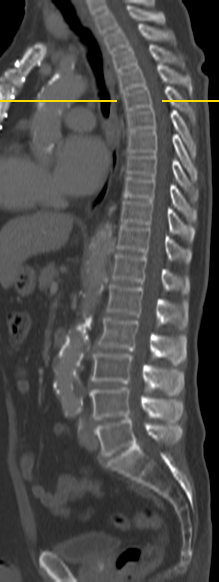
The yellow line on this side view shows where the following axial slice lies.
Level: T5.
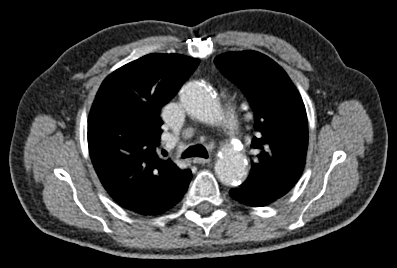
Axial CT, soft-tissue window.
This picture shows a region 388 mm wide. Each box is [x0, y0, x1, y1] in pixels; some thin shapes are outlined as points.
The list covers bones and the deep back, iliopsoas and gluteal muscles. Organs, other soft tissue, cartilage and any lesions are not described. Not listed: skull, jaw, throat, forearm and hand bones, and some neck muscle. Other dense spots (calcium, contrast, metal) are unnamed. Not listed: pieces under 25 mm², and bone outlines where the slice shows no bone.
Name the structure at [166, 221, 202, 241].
Right deep back muscles.
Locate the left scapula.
Outline 336,151 342,151 345,154 344,159 329,172 323,193 303,212 303,223 291,228 291,225 299,219 304,208 321,191 325,175.
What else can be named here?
Left 3rd rib: [298, 87, 314, 127]
Right 6th rib: [158, 199, 187, 224]
Right 3rd rib: [110, 51, 137, 72]
Right 5th rib: [101, 196, 132, 221]
Left 4th rib: [289, 171, 309, 201]
T5 vertebra: [187, 171, 220, 204] and outline 218,210 225,211 226,214 215,221 206,234 200,224 186,217 186,213 189,211 200,218 209,218
Left deep back muscles: [212, 219, 245, 238]
Right 4th rib: [81, 113, 88, 157]
Left 5th rib: [252, 207, 274, 217]
Sternum: [187, 38, 212, 57]
Right scapula: outline 56,169 62,169 69,175 80,204 88,213 101,218 108,231 97,218 87,215 80,208 73,197 71,186 55,174